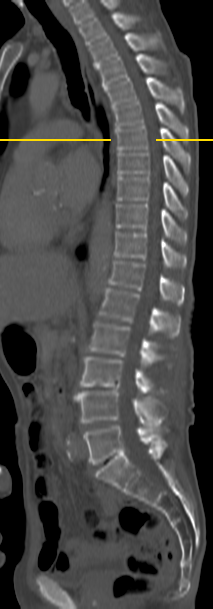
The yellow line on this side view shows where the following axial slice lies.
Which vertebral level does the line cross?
The line crosses the T7 vertebral body.
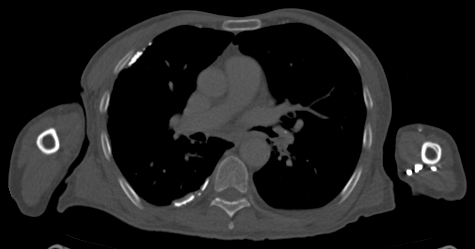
CT, axial slice, bone window.
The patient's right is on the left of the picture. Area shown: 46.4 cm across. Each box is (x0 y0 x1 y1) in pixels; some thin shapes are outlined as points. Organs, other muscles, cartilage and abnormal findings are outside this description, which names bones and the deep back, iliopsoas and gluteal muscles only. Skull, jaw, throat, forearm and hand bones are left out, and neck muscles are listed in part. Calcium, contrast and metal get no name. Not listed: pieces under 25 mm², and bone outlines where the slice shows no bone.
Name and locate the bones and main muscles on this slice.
| Structure | Location |
|---|---|
| T7 | (215 156 246 192) and (210 198 249 215) |
| left rib 4 | (339 42 360 68) |
| left rib 5 | (364 89 372 108) |
| left rib 6 | (363 125 371 148) |
| left rib 7 | (338 169 360 203) |
| right rib 4 | (113 52 138 74) |
| right rib 5 | (99 93 109 112) |
| right rib 6 | (101 133 111 160) |
| right rib 7 | (119 179 143 208) |
| sternum | (222 19 261 30) |
| left humerus | (420 141 441 169) |
| right humerus | (36 127 59 154) |
| left paraspinal muscles | (236 210 271 229) |
| right paraspinal muscles | (190 209 226 228) |